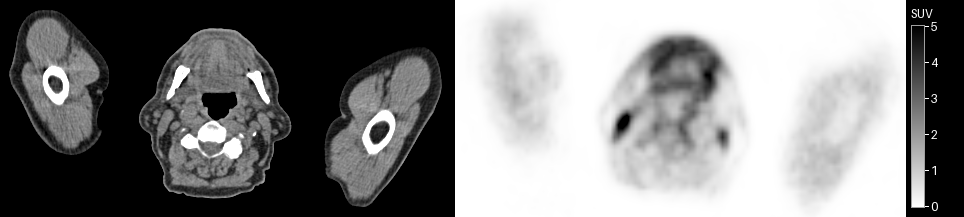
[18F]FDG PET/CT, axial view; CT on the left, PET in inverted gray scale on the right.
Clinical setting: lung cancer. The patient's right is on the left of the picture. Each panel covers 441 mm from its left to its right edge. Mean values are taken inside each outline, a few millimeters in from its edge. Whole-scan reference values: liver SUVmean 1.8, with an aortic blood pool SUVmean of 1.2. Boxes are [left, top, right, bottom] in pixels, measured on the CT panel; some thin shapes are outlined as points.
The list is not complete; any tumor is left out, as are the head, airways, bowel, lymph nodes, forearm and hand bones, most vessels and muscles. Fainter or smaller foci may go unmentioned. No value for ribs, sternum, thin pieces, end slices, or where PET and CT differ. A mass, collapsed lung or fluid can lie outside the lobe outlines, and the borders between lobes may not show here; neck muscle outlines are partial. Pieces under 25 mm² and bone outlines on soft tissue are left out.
Level of the middle cervical spine.
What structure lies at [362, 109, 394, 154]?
Left humerus, SUVmean about 0.6.
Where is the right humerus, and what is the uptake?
At [43, 64, 68, 105]; SUVmean about 1.3.
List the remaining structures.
Cervical vertebrae (parts of two levels): [201, 121, 225, 140] and [198, 130, 205, 140] and [181, 134, 197, 146] and [218, 136, 225, 141] and [224, 138, 240, 150] and [186, 145, 194, 147] and [224, 150, 240, 157]
There is a focus of increased uptake at the level of the middle of the neck, far right of the midline (peak over SUV 5, where the scale ends), at [159, 110, 179, 138]. An area of increased uptake lies at the level of the middle of the neck, left of the midline, in front of the spine, covering [192, 37, 265, 141]; peak over SUV 5, where the scale ends. A focus of increased uptake lies at the level of the middle of the neck, far left of the midline, at [262, 130, 272, 145]; peak SUV 4.1 in this picture. Focal uptake at the level of the middle of the neck, right of the midline, next to the spine, at [198, 122, 205, 129]: peak SUV 3.0 in this picture. At the edge of a vertebra, degenerative change or muscle can take up FDG; infection, inflammation or a tumor can look the same.